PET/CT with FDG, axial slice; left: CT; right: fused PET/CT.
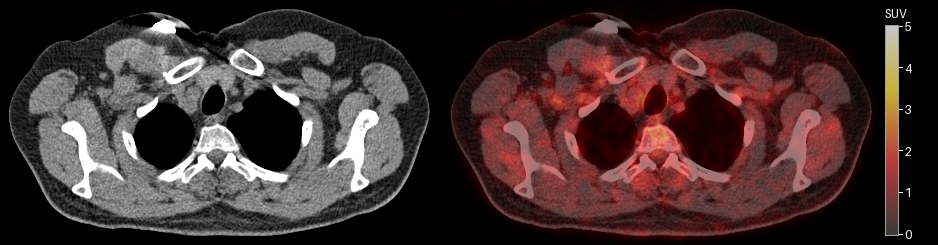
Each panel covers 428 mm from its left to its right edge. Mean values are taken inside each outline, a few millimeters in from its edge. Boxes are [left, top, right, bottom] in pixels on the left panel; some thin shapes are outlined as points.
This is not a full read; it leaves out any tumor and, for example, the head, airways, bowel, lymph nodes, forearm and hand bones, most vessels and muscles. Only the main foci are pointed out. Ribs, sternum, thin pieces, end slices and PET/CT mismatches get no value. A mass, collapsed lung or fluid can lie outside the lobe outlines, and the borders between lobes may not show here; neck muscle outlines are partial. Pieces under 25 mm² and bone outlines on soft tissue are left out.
The slice passes through the thoracic inlet.
Outlined structures:
- Upper lobe of the left lung: [229, 93, 300, 169]; mean SUV 0.4
- Upper lobe of the right lung: [135, 105, 192, 156]; mean SUV 0.5
- Left lobe of the thyroid: [214, 67, 234, 88]; mean SUV 1.1
- Right lobe of the thyroid: [198, 67, 213, 89]
- Left paraspinal muscles: [221, 171, 252, 198]; mean SUV 1.1
- Right paraspinal muscles: [181, 170, 212, 200]; mean SUV 1.4
- Left clavicle: [231, 50, 263, 75]; mean SUV 0.6
- Right clavicle: [164, 58, 202, 83]; mean SUV 0.8
- Left scapula: outline 365,109 375,112 378,119 363,138 364,156 360,171 367,183 353,191 350,188 353,164 347,159 333,162 344,149 356,117; mean SUV 0.8
- Right scapula: outline 69,121 76,121 83,128 90,156 119,175 116,178 106,171 92,171 89,176 90,197 73,191 83,178 83,170 77,141 62,129; mean SUV 0.7
- Vertebrae (parts of two levels): [198, 124, 235, 150] and [222, 153, 254, 180] and [182, 154, 212, 181]; mean SUV 2.0
- Right ribs: [138, 99, 157, 117] and [124, 133, 135, 158] and [161, 148, 197, 180]
- Left ribs: [275, 87, 298, 104] and [302, 122, 311, 146] and outline 236,148 240,157 258,167 273,173 284,174 286,177 284,180 269,180 255,175 240,161